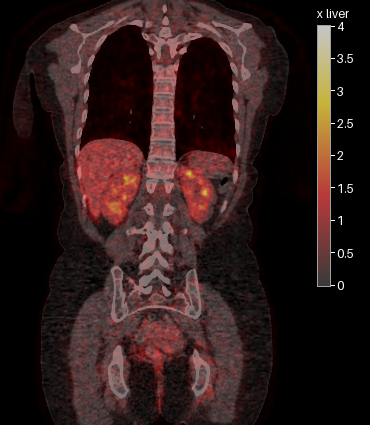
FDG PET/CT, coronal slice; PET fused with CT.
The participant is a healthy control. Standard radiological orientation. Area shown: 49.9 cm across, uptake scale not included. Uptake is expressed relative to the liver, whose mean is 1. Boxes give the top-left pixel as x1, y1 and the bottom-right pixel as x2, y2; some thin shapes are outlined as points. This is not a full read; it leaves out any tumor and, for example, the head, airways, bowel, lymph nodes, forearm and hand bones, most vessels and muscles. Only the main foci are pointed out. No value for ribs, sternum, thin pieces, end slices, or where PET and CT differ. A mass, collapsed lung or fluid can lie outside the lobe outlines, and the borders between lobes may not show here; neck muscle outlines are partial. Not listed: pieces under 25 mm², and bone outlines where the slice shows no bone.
The plane lies in the back part of the trunk.
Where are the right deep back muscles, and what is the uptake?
At x1=143 y1=0 x2=161 y2=31 and x1=131 y1=255 x2=133 y2=258; mean uptake 0.4 times the liver's.
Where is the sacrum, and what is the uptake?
At x1=124 y1=278 x2=189 y2=314 and x1=162 y1=286 x2=170 y2=295; mean uptake 0.4 times the liver's.
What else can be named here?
Right hip bone: x1=108 y1=344 x2=128 y2=398; mean uptake 0.3 times the liver's
Left ilium: x1=185 y1=268 x2=201 y2=318; mean uptake 0.3 times the liver's
Left upper lobe: x1=187 y1=38 x2=218 y2=50
Left scapula: outline 214,23 221,23 222,25 230,26 231,28 239,28 243,23 248,23 249,27 246,30 241,31 238,36 236,36 236,34 229,28 223,27 222,25 214,25 and outline 238,40 245,48 245,52 243,54 243,66 248,70 249,73 245,80 243,80 241,75 241,59 243,55 243,48 238,43
Left kidney: x1=182 y1=169 x2=216 y2=225; mean uptake 1.3 times the liver's
Right ilium: x1=110 y1=265 x2=126 y2=321; mean uptake 0.3 times the liver's
Right gluteus medius: x1=100 y1=274 x2=112 y2=330; mean uptake 0.2 times the liver's
Right gluteus maximus: x1=68 y1=292 x2=107 y2=424; mean uptake 0.3 times the liver's
Left ribs: x1=197 y1=22 x2=219 y2=36 and x1=186 y1=34 x2=199 y2=40 and x1=220 y1=44 x2=231 y2=56 and x1=179 y1=47 x2=185 y2=53 and x1=174 y1=62 x2=178 y2=69 and x1=230 y1=63 x2=236 y2=75 and x1=232 y1=82 x2=237 y2=93 and x1=232 y1=100 x2=237 y2=112 and x1=235 y1=120 x2=238 y2=132 and x1=236 y1=144 x2=239 y2=156 and x1=233 y1=171 x2=236 y2=182 and x1=221 y1=201 x2=226 y2=211
Left gluteus medius: x1=200 y1=281 x2=207 y2=296
Liver: x1=80 y1=139 x2=142 y2=219; here 1.0 times the whole liver's mean
Left hip bone: x1=191 y1=349 x2=209 y2=396; mean uptake 0.3 times the liver's
Right ribs: x1=117 y1=16 x2=126 y2=22 and x1=131 y1=21 x2=142 y2=25 and x1=143 y1=34 x2=148 y2=40 and x1=94 y1=37 x2=104 y2=49 and x1=149 y1=48 x2=153 y2=55 and x1=87 y1=56 x2=93 y2=66 and x1=152 y1=62 x2=155 y2=69 and x1=84 y1=73 x2=88 y2=85 and x1=83 y1=91 x2=88 y2=102 and x1=82 y1=110 x2=86 y2=122 and x1=77 y1=127 x2=81 y2=138 and x1=75 y1=147 x2=78 y2=157 and x1=77 y1=167 x2=79 y2=179 and x1=82 y1=195 x2=84 y2=207
Spleen: x1=188 y1=152 x2=231 y2=179; mean uptake 0.7 times the liver's
Left lower lobe: x1=175 y1=48 x2=235 y2=160; mean uptake 0.2 times the liver's
Right psoas: x1=136 y1=183 x2=143 y2=207
Right kidney: x1=101 y1=169 x2=139 y2=225; mean uptake 1.4 times the liver's
Right lower lobe: x1=80 y1=54 x2=151 y2=157; mean uptake 0.2 times the liver's
Right upper lobe: x1=91 y1=26 x2=146 y2=71; mean uptake 0.2 times the liver's
Vertebrae (parts of 17 levels): x1=162 y1=6 x2=165 y2=12 and x1=162 y1=16 x2=168 y2=24 and x1=145 y1=22 x2=150 y2=27 and x1=158 y1=28 x2=170 y2=36 and x1=150 y1=34 x2=163 y2=46 and x1=168 y1=34 x2=184 y2=47 and x1=155 y1=47 x2=159 y2=58 and x1=171 y1=47 x2=175 y2=56 and x1=155 y1=66 x2=174 y2=78 and x1=154 y1=81 x2=173 y2=94 and x1=153 y1=95 x2=173 y2=109 and x1=151 y1=110 x2=173 y2=124 and x1=150 y1=126 x2=174 y2=141 and x1=148 y1=142 x2=174 y2=159 and x1=145 y1=160 x2=175 y2=178 and x1=146 y1=179 x2=157 y2=192 and x1=162 y1=180 x2=172 y2=192 and x1=144 y1=204 x2=151 y2=213 and x1=164 y1=204 x2=172 y2=214 and outline 147,221 152,224 152,229 155,232 160,230 163,234 165,232 163,229 164,221 168,221 172,232 169,232 166,236 165,251 161,250 158,236 154,237 152,250 149,251 146,233 127,233 132,227 142,229 and x1=182 y1=229 x2=185 y2=233 and x1=139 y1=242 x2=146 y2=257 and x1=168 y1=245 x2=172 y2=254 and x1=143 y1=251 x2=168 y2=269 and x1=138 y1=264 x2=142 y2=273 and outline 154,270 158,271 162,276 168,278 170,283 166,283 161,277 157,275 150,277 147,283 143,282 141,277 148,276; mean uptake 0.7 times the liver's
Left deep back muscles: x1=169 y1=234 x2=194 y2=264 and x1=168 y1=0 x2=185 y2=33; mean uptake 0.3 times the liver's
Left gluteus maximus: x1=206 y1=287 x2=242 y2=420; mean uptake 0.2 times the liver's
Right scapula: outline 108,22 112,22 107,27 100,28 94,33 87,35 78,51 80,60 79,71 72,72 72,67 79,61 77,50 83,38 80,33 72,30 71,25 75,25 83,34 90,34
Increased uptake in or close to the left kidney lies at x1=186 y1=171 x2=192 y2=178 and x1=202 y1=189 x2=206 y2=195; brightest of these: peak uptake 3.1 times the liver's mean. Increased uptake in or close to the right kidney lies at x1=109 y1=202 x2=118 y2=210, x1=122 y1=195 x2=125 y2=200 and x1=124 y1=176 x2=134 y2=184; brightest of these: peak uptake 2.5 times the liver's mean.